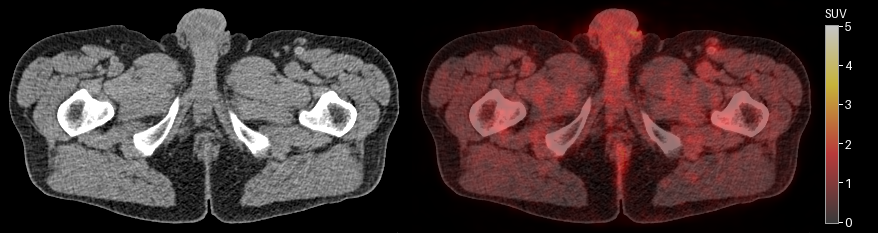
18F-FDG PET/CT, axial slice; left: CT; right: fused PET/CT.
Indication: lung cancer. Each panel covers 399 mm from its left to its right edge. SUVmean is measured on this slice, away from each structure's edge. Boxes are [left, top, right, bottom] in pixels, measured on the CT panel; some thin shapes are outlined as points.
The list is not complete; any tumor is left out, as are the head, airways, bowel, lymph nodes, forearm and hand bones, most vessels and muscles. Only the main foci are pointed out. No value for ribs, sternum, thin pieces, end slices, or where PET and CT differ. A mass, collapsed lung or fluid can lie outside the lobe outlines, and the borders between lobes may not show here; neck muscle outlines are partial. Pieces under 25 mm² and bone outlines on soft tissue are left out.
Pelvic level.
Left gluteus maximus [246, 147, 358, 204]: SUVmean 0.6. Right gluteus maximus, [54, 145, 171, 203], SUVmean 0.6. The left inferior pubic (ischiopubic) ramus and ischium are at outline 229,111 246,127 265,136 267,146 261,151 252,152 235,134, SUVmean 0.5. The right inferior pubic (ischiopubic) ramus and ischium are at outline 177,98 178,109 170,129 151,154 146,155 135,146 134,135 161,122, SUVmean 0.8. Left femur [299, 91, 356, 136]: SUVmean 1.1. Right femur, [57, 89, 113, 136], SUVmean 1.1.